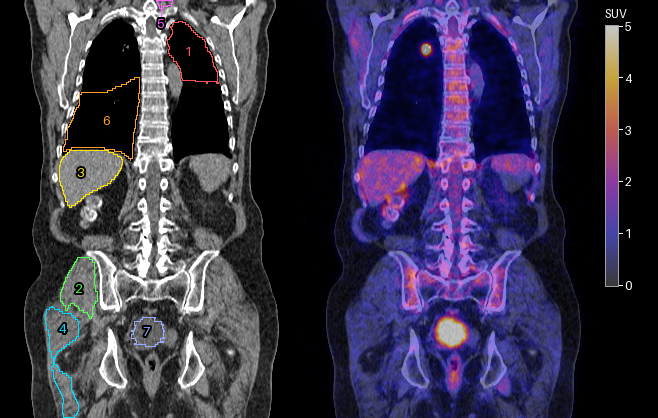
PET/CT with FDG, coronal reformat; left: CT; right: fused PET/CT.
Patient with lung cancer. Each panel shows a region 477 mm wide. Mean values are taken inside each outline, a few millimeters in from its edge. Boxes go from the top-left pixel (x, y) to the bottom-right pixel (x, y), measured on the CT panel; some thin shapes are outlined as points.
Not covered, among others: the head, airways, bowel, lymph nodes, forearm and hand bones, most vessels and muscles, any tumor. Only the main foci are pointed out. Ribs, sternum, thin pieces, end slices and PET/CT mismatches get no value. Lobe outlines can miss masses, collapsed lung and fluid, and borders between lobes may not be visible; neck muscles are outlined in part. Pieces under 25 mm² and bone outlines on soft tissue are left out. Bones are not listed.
The plane lies in the back part of the trunk.
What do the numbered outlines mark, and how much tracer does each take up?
1: left upper lobe, SUVmean 0.5
2: right gluteus medius, SUVmean 0.8
3: liver, SUVmean 2.0
4: right gluteus maximus, SUVmean 0.7
5: left deep back muscles, SUVmean 1.4
6: right lower lobe, SUVmean 0.5
7: urinary bladder, peak above SUV 5, the top of the scale
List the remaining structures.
Left lower lobe: (172, 81) to (231, 160); SUVmean 0.5
Right upper lobe: (81, 21) to (139, 91); SUVmean 0.5
Spleen: (189, 154) to (230, 192); SUVmean 1.6
Aorta: (167, 62) to (182, 98); SUVmean 1.3
Right deep back muscles: (126, 0) to (143, 8); SUVmean 1.3
Left gluteus maximus: (224, 315) to (257, 417); SUVmean 0.6
Left gluteus medius: (206, 259) to (240, 320); SUVmean 0.7
Right psoas: (125, 187) to (132, 218)
A focus of increased uptake lies in the right lung field, in or next to the right upper lobe, at (118, 43) to (129, 55); peak above SUV 5, the top of the scale.